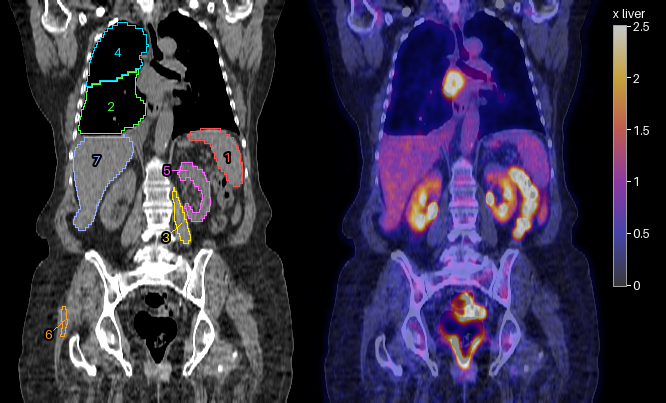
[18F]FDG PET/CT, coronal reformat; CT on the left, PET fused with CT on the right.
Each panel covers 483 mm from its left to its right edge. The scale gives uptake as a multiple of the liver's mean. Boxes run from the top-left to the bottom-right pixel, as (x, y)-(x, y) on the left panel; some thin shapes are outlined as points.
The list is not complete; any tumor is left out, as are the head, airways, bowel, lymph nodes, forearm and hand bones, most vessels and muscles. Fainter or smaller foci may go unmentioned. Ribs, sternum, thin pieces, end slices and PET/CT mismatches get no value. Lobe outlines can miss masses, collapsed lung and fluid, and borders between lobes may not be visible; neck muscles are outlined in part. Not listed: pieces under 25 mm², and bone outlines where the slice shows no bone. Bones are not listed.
The plane lies in the middle of the trunk.
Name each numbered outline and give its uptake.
1: spleen, mean uptake 0.9 times the liver's
2: right lower lobe, mean uptake 0.4 times the liver's
3: left psoas, mean uptake 0.3 times the liver's
4: right upper lobe, mean uptake 0.3 times the liver's
5: left kidney, mean uptake 1.6 times the liver's
6: right gluteus maximus
7: liver, here 1.0 times the whole liver's mean
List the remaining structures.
Left adrenal gland: (177, 150)-(182, 155)
Right adrenal gland: (132, 150)-(136, 158)
Right kidney: (100, 169)-(135, 230); mean uptake 1.9 times the liver's
Left lower lobe: (172, 72)-(236, 136); mean uptake 0.3 times the liver's
Left upper lobe: (158, 12)-(220, 77); mean uptake 0.2 times the liver's
Stomach: (179, 141)-(190, 146)
Aorta: (154, 106)-(173, 152) and (159, 37)-(176, 55); mean uptake 0.8 times the liver's
Pulmonary artery: (166, 59)-(185, 71)
Left gluteus maximus: (229, 287)-(259, 371); mean uptake 0.3 times the liver's
Left gluteus medius: (206, 256)-(230, 315); mean uptake 0.3 times the liver's
Right gluteus medius: (66, 259)-(98, 327); mean uptake 0.4 times the liver's
Right gluteus minimus: (99, 300)-(101, 308)
Right psoas: (122, 191)-(142, 249); mean uptake 0.4 times the liver's
Increased uptake in or close to the left kidney lies at (180, 194)-(187, 205), (190, 203)-(201, 218) and (197, 181)-(206, 199); brightest of these: peak over 2.5 x liver, where the scale ends. On PET there is increased uptake at (106, 191)-(131, 230), in or next to the right kidney (peak over 2.5 x liver, where the scale ends).
Focal uptake in the chest, near the midline, next to the right lower lobe, at (136, 69)-(158, 99): peak over 2.5 x liver, where the scale ends.
Further areas of uptake in the abdomen or pelvis: (204, 169)-(231, 236), (151, 294)-(179, 321), (142, 334)-(163, 368) and (164, 337)-(173, 352); brightest of these: peak over 2.5 x liver, where the scale ends.